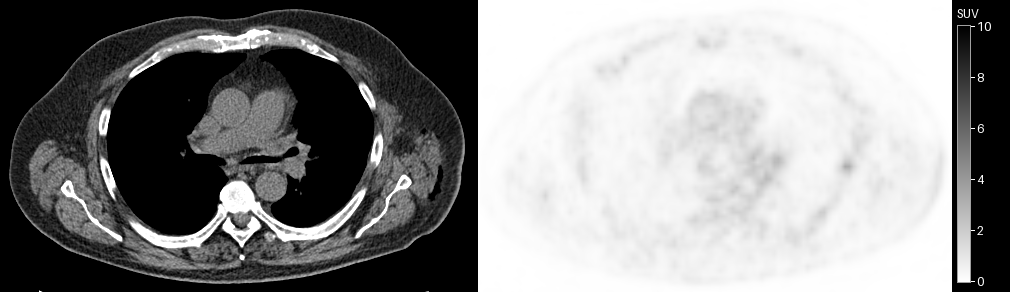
FDG PET/CT, transverse slice; CT on the left, PET in inverted gray scale on the right.
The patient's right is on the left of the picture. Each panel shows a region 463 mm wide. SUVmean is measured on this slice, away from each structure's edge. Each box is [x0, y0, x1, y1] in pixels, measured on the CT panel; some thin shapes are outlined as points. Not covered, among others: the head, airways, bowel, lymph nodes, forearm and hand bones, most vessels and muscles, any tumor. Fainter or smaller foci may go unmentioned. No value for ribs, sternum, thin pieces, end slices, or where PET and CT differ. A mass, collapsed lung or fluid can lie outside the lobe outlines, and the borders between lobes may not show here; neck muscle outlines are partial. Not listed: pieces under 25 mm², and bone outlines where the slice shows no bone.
The slice passes through the chest.
Lower lobe of the left lung, [272, 174, 352, 226], mean SUV 0.6. Lower lobe of the right lung outline 210,167 218,168 226,181 218,191 214,210 203,226 185,234 152,226 153,222 171,215 192,198: mean SUV 0.5. Upper lobe of the left lung, [264, 50, 372, 189], mean SUV 0.4. The upper lobe of the right lung is at [107, 53, 245, 224], mean SUV 0.4. The aorta is at [212, 88, 249, 126] and [255, 171, 286, 201], mean SUV 1.4. Pulmonary artery [199, 90, 283, 157] and [295, 161, 303, 173]: mean SUV 1.3. Left paraspinal muscles [247, 236, 289, 258]: mean SUV 0.6. Right paraspinal muscles [195, 238, 235, 261]: mean SUV 0.6. Left scapula at outline 403,175 409,178 410,184 406,188 396,191 390,197 385,212 357,236 364,226 383,211 386,198. Right scapula at outline 66,181 70,181 74,193 84,202 88,212 101,225 117,234 120,239 94,223 77,199 64,194 61,187. Sternum: [218, 31, 251, 50]. The vertebrae (parts of two levels) are at [221, 182, 255, 212] and [249, 218, 258, 226] and [224, 219, 234, 227] and [222, 224, 260, 246]. Right ribs: [129, 53, 158, 77] and [99, 110, 109, 135] and [101, 159, 115, 198] and outline 220,205 223,220 199,245 162,246 144,237 133,226 140,225 158,236 183,238 208,225. The left ribs are at [301, 40, 337, 61] and [359, 84, 374, 109] and [372, 136, 382, 166] and outline 363,190 362,198 348,218 323,237 284,240 256,214 260,207 268,216 288,227 318,227 334,218.